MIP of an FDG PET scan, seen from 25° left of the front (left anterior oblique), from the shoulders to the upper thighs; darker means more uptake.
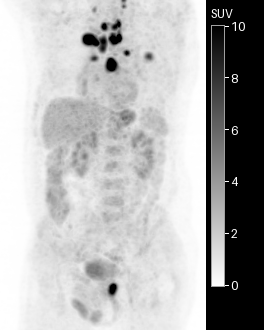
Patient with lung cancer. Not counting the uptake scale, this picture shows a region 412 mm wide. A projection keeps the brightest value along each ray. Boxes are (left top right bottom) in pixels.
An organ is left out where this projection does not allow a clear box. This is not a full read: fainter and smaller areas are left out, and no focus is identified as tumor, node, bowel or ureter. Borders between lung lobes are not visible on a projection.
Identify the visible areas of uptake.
Organs that stand out:
Heart: (74 61 141 111); peak SUV 3.7 in this picture
Liver: (38 98 119 153); projected value about SUV 2.7
Spleen: (135 104 170 138); projected value about SUV 2.1
Right kidney: (65 124 102 185); peak SUV 5.2 in this picture
Left kidney: (124 125 160 186); peak SUV 4.6 in this picture
Urinary bladder: (83 259 120 282); peak SUV 5.3 in this picture
Increased uptake in the chest, near the midline covers (99 18 123 48) (peak over SUV 10, where the scale ends). There is a focus of increased uptake in the chest, near the midline (peak over SUV 10, where the scale ends), at (103 56 121 75). There is a focus of increased uptake in the right lung field, in or next to the right upper lobe (peak over SUV 10, where the scale ends), at (80 31 99 48). Focal uptake in the chest, left of the midline, at (122 49 131 57): peak over SUV 10, where the scale ends. A focus of increased uptake lies over the pulmonary artery, at (87 52 100 62); peak SUV 8.4 in this picture. A focus of increased uptake lies in the left lung field, in or next to the left upper lobe, at (142 52 154 62); peak SUV 7.8 in this picture.
Further areas of uptake project over the abdomen or pelvis at (106 282 118 297); peak over SUV 10, where the scale ends.